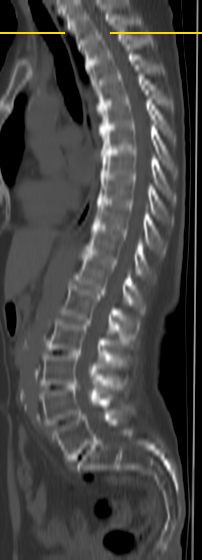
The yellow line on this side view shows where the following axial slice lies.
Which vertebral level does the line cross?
The slice is at T2.
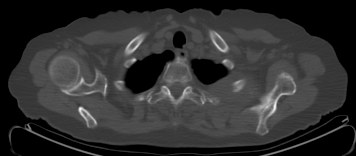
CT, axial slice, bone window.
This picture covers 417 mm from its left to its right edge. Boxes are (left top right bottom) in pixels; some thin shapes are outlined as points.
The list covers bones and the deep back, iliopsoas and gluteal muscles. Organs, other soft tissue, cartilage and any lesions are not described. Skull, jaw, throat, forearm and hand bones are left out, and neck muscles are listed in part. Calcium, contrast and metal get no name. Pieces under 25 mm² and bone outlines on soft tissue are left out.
Anatomy:
T2 vertebra: (163 59 191 82)
Part of T3: (148 86 203 105)
Left 1st rib: (222 60 233 68)
Left 2nd rib: (232 80 243 91)
Left 3rd rib: (198 89 217 103)
Right 1st rib: (124 58 135 66)
Right 2nd rib: (115 81 123 90)
Right 3rd rib: (137 89 155 100)
Left clavicle: (211 32 229 53)
Right clavicle: (124 35 143 56)
Right humerus: (49 55 81 92)
Left scapula: outline 283,72 292,77 295,91 278,98 276,111 266,122 267,131 260,133 257,131 258,116 251,107 273,87 277,76
Right scapula: (65 70 106 96) and (77 106 96 126)
Left deep back muscles: (180 101 202 120)
Right deep back muscles: (149 100 172 119)